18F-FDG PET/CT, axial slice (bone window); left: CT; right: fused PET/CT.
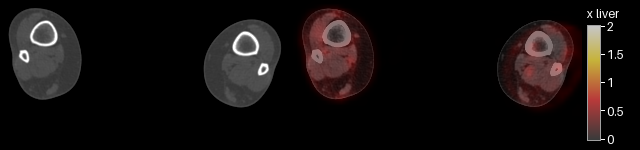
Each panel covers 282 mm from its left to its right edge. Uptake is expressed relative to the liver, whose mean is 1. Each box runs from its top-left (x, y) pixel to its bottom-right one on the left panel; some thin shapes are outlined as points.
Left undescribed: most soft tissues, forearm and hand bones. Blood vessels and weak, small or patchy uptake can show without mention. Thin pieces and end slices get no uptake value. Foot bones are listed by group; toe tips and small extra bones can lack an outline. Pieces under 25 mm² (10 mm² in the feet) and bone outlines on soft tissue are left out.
The slice passes through the lower legs.
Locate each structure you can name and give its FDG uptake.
Left fibula: (257, 62) to (268, 75). Right fibula at (19, 49) to (29, 62). Left tibia, (232, 31) to (259, 56), about 0.2 x liver. The right tibia is at (29, 20) to (57, 47), about 0.1 x liver.